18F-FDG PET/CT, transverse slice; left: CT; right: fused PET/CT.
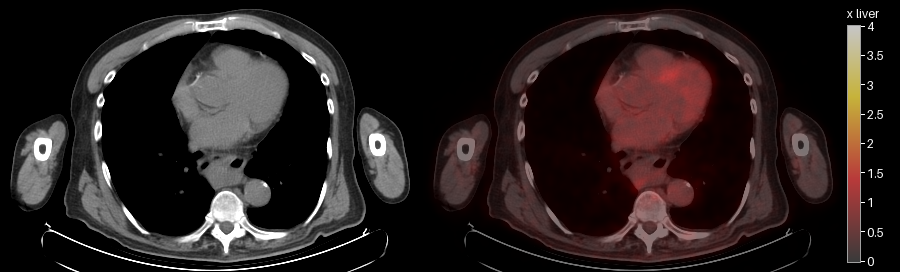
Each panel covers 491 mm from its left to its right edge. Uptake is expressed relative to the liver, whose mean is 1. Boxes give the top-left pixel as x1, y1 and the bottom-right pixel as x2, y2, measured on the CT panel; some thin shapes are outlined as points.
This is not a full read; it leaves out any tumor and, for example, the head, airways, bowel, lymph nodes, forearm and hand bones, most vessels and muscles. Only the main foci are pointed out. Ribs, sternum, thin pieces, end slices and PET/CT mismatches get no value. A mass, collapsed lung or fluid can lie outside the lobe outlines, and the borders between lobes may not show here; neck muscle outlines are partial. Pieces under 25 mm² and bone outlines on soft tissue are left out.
Thoracic level.
Left lower lobe, x1=245 y1=141 x2=326 y2=228, mean uptake 0.2 times the liver's. Right lower lobe x1=103 y1=122 x2=213 y2=235: mean uptake 0.2 times the liver's. The right middle lobe is at x1=103 y1=60 x2=188 y2=133, mean uptake 0.1 times the liver's. Left upper lobe outline 235,29 258,32 284,42 314,69 325,91 328,115 326,144 314,140 273,144 264,140 285,113 291,95 291,76 286,65 272,54 214,37 215,33: mean uptake 0.1 times the liver's. Right upper lobe outline 196,33 208,33 208,36 190,58 169,63 145,89 137,86 129,73 119,72 151,47 171,38: mean uptake 0.1 times the liver's. Myocardium, outline 254,61 278,64 285,71 289,82 288,94 279,115 262,130 252,127 267,115 276,100 279,85 275,75 267,69 260,69 241,87 229,83 231,78, mean uptake 1.0 times the liver's. The left atrium is at x1=191 y1=105 x2=251 y2=147, mean uptake 0.7 times the liver's. The right atrium is at x1=170 y1=71 x2=198 y2=121, mean uptake 0.7 times the liver's. Left ventricle x1=223 y1=70 x2=278 y2=126: mean uptake 0.8 times the liver's. The right ventricle is at x1=209 y1=47 x2=254 y2=78, mean uptake 0.6 times the liver's. The aorta is at x1=194 y1=76 x2=222 y2=105 and x1=245 y1=178 x2=271 y2=206, mean uptake 0.7 times the liver's. The left deep back muscles are at x1=231 y1=240 x2=265 y2=254, mean uptake 0.3 times the liver's. The right deep back muscles are at x1=196 y1=239 x2=220 y2=253. Left humerus, x1=369 y1=133 x2=385 y2=155, mean uptake 0.1 times the liver's. Right humerus x1=34 y1=137 x2=51 y2=160: mean uptake 0.2 times the liver's. Sternum: x1=195 y1=19 x2=226 y2=31. Vertebrae (parts of two levels), x1=210 y1=191 x2=242 y2=221 and x1=212 y1=224 x2=243 y2=237 and x1=213 y1=232 x2=244 y2=251, mean uptake 0.5 times the liver's. Right ribs: x1=104 y1=71 x2=114 y2=83 and x1=97 y1=94 x2=103 y2=107 and x1=95 y1=122 x2=101 y2=140 and x1=103 y1=163 x2=109 y2=185 and x1=123 y1=207 x2=148 y2=233 and x1=181 y1=217 x2=211 y2=241. Left ribs at x1=302 y1=53 x2=315 y2=64 and x1=321 y1=74 x2=328 y2=85 and x1=327 y1=100 x2=333 y2=113 and x1=327 y1=141 x2=330 y2=156 and x1=312 y1=184 x2=325 y2=215 and outline 244,218 252,227 259,231 284,234 279,237 270,238 256,237 242,226.